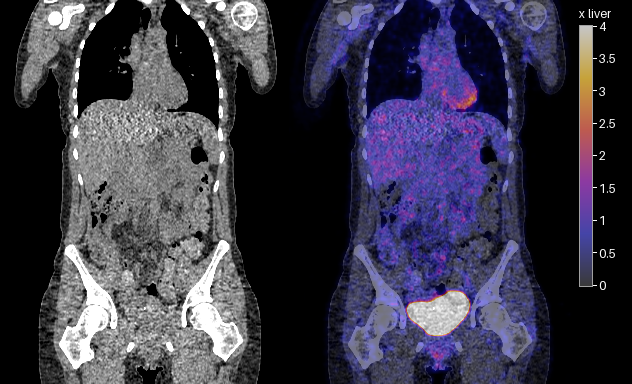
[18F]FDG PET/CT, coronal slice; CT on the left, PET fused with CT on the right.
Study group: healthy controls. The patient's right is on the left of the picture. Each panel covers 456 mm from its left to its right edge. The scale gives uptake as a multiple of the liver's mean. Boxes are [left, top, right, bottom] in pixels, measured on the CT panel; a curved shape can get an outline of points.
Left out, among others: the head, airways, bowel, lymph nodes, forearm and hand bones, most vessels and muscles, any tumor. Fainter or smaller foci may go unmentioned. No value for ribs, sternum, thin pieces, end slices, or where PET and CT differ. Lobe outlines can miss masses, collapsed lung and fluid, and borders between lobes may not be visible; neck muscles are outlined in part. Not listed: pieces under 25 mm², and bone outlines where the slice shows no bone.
The plane lies in the middle of the trunk.
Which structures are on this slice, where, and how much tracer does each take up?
| Structure | Location | Uptake |
|---|---|---|
| urinary bladder | [133, 312, 170, 326] | peak over 4 x liver, where the scale ends |
| liver | [78, 100, 161, 194] and [165, 117, 172, 119] | mean uptake on this slice 1.0 times the whole liver's mean |
| left lower lobe | outline 200,95 206,95 217,100 217,128 211,119 202,113 193,112 192,110 170,110 177,110 185,106 192,98 | mean uptake 0.2 times the liver's |
| right lower lobe | [78, 85, 131, 116] | mean uptake 0.2 times the liver's |
| right middle lobe | [78, 59, 131, 90] | mean uptake 0.2 times the liver's |
| left upper lobe | [161, 0, 218, 99] | mean uptake 0.2 times the liver's |
| right upper lobe | [80, 0, 141, 62] | mean uptake 0.2 times the liver's |
| pancreas | [125, 155, 145, 179] and [164, 138, 183, 156] | mean uptake 0.8 times the liver's |
| spleen | [189, 114, 217, 162] | mean uptake 0.8 times the liver's |
| stomach | [164, 117, 196, 143] | mean uptake 1.2 times the liver's |
| myocardium | outline 170,72 177,72 181,75 188,91 186,102 180,107 172,107 171,109 160,105 156,99 156,95 158,95 162,100 170,104 178,103 182,99 184,94 182,85 | peak uptake 2.9 times the liver's mean |
| left atrium | [140, 59, 169, 94] | mean uptake 1.0 times the liver's |
| right atrium | [132, 72, 148, 97] | mean uptake 1.0 times the liver's |
| left ventricle | [158, 75, 183, 103] | mean uptake 1.1 times the liver's |
| aorta | [145, 29, 165, 44] and [150, 198, 157, 216] | mean uptake 0.8 times the liver's |
| left iliac artery | [175, 276, 179, 282] | - |
| left external iliac vein | [176, 283, 181, 294] | - |
| right iliac vein | [115, 280, 120, 291] | - |
| inferior vena cava | [129, 94, 147, 112] | mean uptake 0.8 times the liver's |
| pulmonary artery | [144, 43, 166, 55] | mean uptake 0.7 times the liver's |
| left gluteus maximus | [219, 371, 228, 383] | mean uptake 0.3 times the liver's |
| left gluteus medius | [222, 252, 241, 317] | mean uptake 0.3 times the liver's |
| right gluteus medius | [56, 264, 72, 326] | mean uptake 0.3 times the liver's |
| left gluteus minimus | [212, 264, 228, 319] | mean uptake 0.4 times the liver's |
| right gluteus minimus | [69, 264, 83, 319] | mean uptake 0.3 times the liver's |
| left iliopsoas | [177, 248, 214, 289] | mean uptake 0.2 times the liver's |
| right iliopsoas | [82, 249, 120, 292] | mean uptake 0.3 times the liver's |
| left ilium and acetabulum | outline 219,240 225,240 228,243 228,250 221,256 214,268 208,295 211,298 210,305 200,304 193,310 191,308 188,310 185,314 185,326 182,326 181,315 184,300 212,263 | mean uptake 0.5 times the liver's |
| left inferior pubic (ischiopubic) ramus | [164, 341, 172, 351] | - |
| right ilium and acetabulum | outline 69,245 75,248 91,279 109,296 116,314 116,323 113,329 109,324 111,318 108,313 105,313 101,308 88,307 86,302 88,297 87,290 78,267 64,253 | mean uptake 0.5 times the liver's |
| right inferior pubic (ischiopubic) ramus | [127, 343, 134, 352] | - |
| left clavicle | [206, 0, 224, 2] | - |
| left femur | [190, 303, 241, 360] | mean uptake 0.3 times the liver's |
| right femur | [59, 306, 107, 368] | mean uptake 0.3 times the liver's |
| left humerus | [231, 0, 257, 30] | mean uptake 0.2 times the liver's |
| right humerus | [48, 10, 61, 25] | - |
| left scapula | [216, 1, 225, 9] | mean uptake 0.5 times the liver's |
| right scapula | [59, 3, 83, 28] and [45, 0, 58, 3] | mean uptake 0.5 times the liver's |
| right ribs | [106, 4, 113, 14] and [88, 23, 94, 30] and [80, 41, 84, 49] and [76, 59, 79, 66] and [76, 73, 77, 81] and [73, 89, 77, 97] and [74, 106, 77, 116] and [74, 126, 77, 137] and [74, 149, 77, 159] and [78, 176, 82, 184] | - |
| left ribs | [182, 6, 188, 14] and [198, 22, 203, 28] and [209, 38, 213, 46] and [214, 53, 216, 62] and [215, 72, 218, 80] and [218, 88, 221, 97] and [218, 107, 221, 118] and [218, 129, 221, 141] and [219, 152, 223, 163] and [214, 182, 217, 191] | - |
On PET there is increased uptake at [117, 290, 180, 335], in or next to the urinary bladder (peak over 4 x liver, where the scale ends). The bladder's uptake reaches beyond its CT outline.